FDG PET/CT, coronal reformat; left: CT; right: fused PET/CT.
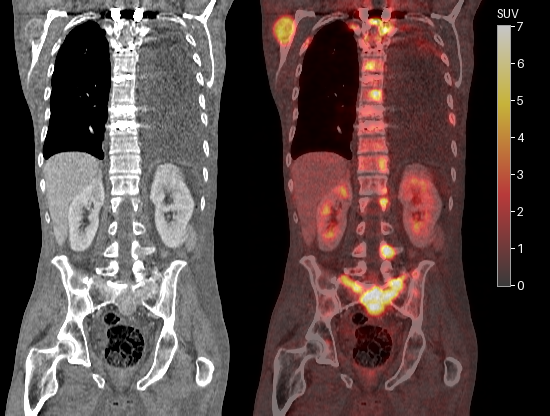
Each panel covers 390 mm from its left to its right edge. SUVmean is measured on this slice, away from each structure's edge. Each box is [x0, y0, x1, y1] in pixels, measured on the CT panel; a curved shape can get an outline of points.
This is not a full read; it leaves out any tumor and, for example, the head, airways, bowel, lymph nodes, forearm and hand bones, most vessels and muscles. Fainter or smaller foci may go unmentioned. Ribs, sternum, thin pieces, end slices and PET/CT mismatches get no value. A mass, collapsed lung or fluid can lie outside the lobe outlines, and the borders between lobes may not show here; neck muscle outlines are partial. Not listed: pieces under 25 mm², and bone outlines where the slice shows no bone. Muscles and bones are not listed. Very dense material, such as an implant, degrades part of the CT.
The plane lies in the back part of the trunk.
| Structure | Location | Uptake |
|---|---|---|
| right adrenal gland | [98, 171, 100, 175] | - |
| left kidney | [150, 165, 193, 244] | SUVmean about 2.0 |
| right kidney | [67, 178, 103, 250] | SUVmean about 2.2 |
| liver | [45, 154, 97, 243] | SUVmean about 1.3 |
| right lower lobe | [43, 62, 108, 156] | SUVmean about 0.3 |
| right upper lobe | [53, 22, 108, 81] | SUVmean about 0.3 |
Increased uptake in or close to the right kidney lies at [94, 189, 96, 194]; peak SUV 4.2 in this picture.
An area of increased uptake lies at the edge of the sacrum, covering [112, 277, 154, 314]; peak over SUV 7, where the scale ends. Focal uptake in the spine, at [133, 245, 145, 258]: peak over SUV 7, where the scale ends. Focal uptake in the spine, at [122, 88, 132, 98]: peak over SUV 7, where the scale ends. A focus of increased uptake lies in the lower neck or upper chest, near the midline, at [120, 17, 146, 42]; peak SUV 6.4 in this picture. Focal uptake in the sacrum, at [94, 275, 112, 291]: peak SUV 6.2 in this picture. Focal uptake in the spine, at [132, 199, 138, 205]: peak SUV 6.1 in this picture.